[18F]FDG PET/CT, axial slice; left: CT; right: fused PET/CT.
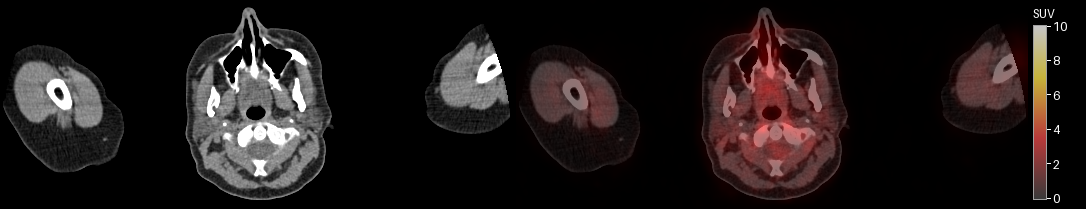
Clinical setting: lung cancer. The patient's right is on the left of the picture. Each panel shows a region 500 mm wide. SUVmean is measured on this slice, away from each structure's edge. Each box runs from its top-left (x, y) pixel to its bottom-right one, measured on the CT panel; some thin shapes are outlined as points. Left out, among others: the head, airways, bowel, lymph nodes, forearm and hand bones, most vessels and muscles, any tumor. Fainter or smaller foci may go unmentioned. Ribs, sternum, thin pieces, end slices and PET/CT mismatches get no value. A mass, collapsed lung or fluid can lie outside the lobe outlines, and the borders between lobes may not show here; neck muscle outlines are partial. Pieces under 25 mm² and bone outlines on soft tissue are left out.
Level of the upper cervical spine.
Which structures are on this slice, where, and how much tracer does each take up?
Structures:
- Left humerus: (476, 55) to (500, 82); SUVmean 0.7
- Right humerus: (47, 79) to (71, 109); SUVmean 0.6
- Cervical vertebrae (parts of two levels): (268, 124) to (297, 143) and (238, 125) to (251, 146) and (255, 127) to (265, 138) and (223, 133) to (231, 140) and (254, 161) to (265, 175)
There is a focus of increased uptake at the level of the upper neck, near the midline, in front of the spine (peak SUV 3.5 in this picture), at (247, 84) to (257, 91).